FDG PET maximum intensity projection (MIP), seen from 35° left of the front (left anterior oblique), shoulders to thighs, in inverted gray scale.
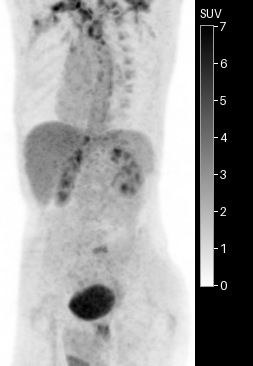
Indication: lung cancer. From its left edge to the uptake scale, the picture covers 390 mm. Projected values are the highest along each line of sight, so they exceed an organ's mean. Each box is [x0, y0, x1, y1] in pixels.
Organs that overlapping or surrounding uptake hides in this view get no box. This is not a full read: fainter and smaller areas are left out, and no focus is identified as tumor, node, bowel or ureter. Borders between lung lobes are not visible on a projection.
| Structure | Location | Uptake |
|---|---|---|
| liver | [20, 122, 113, 206] | projected value about SUV 3.2 |
| spleen | [122, 129, 156, 179] | projected value about SUV 2.1 |
| right kidney | [52, 134, 92, 207] | peak SUV 6.4 in this picture |
| left kidney | [104, 136, 147, 198] | peak SUV 6.1 in this picture |
| urinary bladder | [67, 284, 116, 321] | peak above SUV 7, the top of the scale |
A focus of increased uptake lies in the chest, right of the midline, at [50, 0, 76, 14]; peak above SUV 7, the top of the scale. There is a focus of increased uptake in the lower neck, right of the midline (peak above SUV 7, the top of the scale), at [75, 0, 93, 23]. Focal uptake in the chest, near the midline, at [85, 19, 102, 40]: peak SUV 6.5 in this picture. There is a focus of increased uptake in the lower neck, left of the midline (peak SUV 6.1 in this picture), at [124, 0, 149, 12]. Focal uptake in the lower neck, left of the midline, at [110, 2, 117, 9]: peak SUV 5.0 in this picture. A focus of increased uptake lies in the chest, left of the midline, at [99, 39, 105, 45]; peak SUV 5.0 in this picture.